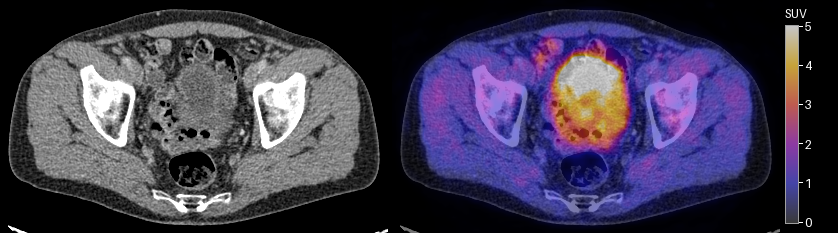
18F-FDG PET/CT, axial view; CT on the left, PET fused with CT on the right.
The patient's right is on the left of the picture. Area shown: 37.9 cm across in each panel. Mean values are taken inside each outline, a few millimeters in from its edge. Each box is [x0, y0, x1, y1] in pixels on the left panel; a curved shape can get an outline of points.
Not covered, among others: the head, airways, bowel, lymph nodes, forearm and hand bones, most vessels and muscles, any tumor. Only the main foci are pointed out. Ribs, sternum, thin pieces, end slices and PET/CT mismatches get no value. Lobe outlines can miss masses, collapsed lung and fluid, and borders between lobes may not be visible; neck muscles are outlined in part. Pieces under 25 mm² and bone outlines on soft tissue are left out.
The slice passes through the pelvis.
On this slice:
- Urinary bladder: [174, 63, 230, 122]; peak over SUV 5, where the scale ends
- Left external iliac or femoral artery: [256, 59, 267, 72]
- Right external iliac or femoral artery: [122, 56, 130, 65]
- Left external iliac or femoral vein: [244, 63, 258, 87]
- Right external iliac or femoral vein: [130, 62, 143, 84]
- Left gluteus maximus: [236, 145, 354, 205]; SUVmean about 1.0
- Right gluteus maximus: outline 34,131 59,145 80,146 126,166 143,180 152,201 141,204 97,182 47,172 34,155 31,142; SUVmean about 1.0
- Left gluteus medius: [288, 82, 355, 153]; SUVmean about 1.3
- Right gluteus medius: [28, 74, 72, 144]; SUVmean about 1.5
- Left gluteus minimus: outline 321,77 329,79 323,116 306,135 288,141 304,118 313,86; SUVmean about 1.2
- Right gluteus minimus: outline 61,69 69,71 78,105 95,129 95,135 74,124 62,108 58,95; SUVmean about 1.4
- Left iliopsoas: [264, 51, 320, 79]; SUVmean about 1.5
- Right iliopsoas: [70, 45, 126, 81]; SUVmean about 1.3
- Left ilium and acetabulum: [253, 73, 304, 147]; SUVmean about 1.5
- Right ilium and acetabulum: [81, 66, 135, 145]; SUVmean about 1.4
- Sacrum: outline 153,191 161,191 170,199 175,199 178,194 210,199 224,193 229,193 229,199 208,202 203,210 198,210 195,202 188,201 184,203 186,212 181,212 169,199 155,198